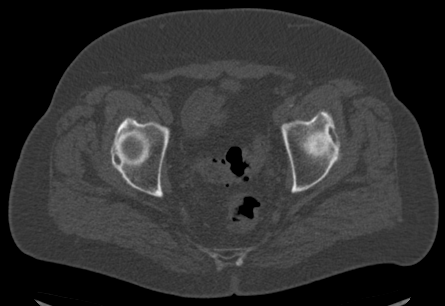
CT, axial slice, bone window.
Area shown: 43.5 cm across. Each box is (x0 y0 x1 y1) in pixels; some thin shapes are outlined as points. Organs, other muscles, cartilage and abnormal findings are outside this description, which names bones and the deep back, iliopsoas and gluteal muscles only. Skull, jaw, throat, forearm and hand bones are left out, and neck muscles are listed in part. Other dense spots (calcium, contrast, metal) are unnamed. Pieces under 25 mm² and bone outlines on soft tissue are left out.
Pelvic level.
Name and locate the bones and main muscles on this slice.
[{"structure": "left ilium and acetabulum", "location": "(280 110 340 192)"}, {"structure": "right ilium and acetabulum", "location": "(110 118 169 197)"}, {"structure": "sacrum", "location": "(200 247 251 269)"}, {"structure": "left gluteus maximus", "location": "(255 179 399 267)"}, {"structure": "right gluteus maximus", "location": "(52 191 200 274)"}, {"structure": "left gluteus medius", "location": "(352 122 390 186)"}, {"structure": "right gluteus medius", "location": "(53 136 94 192)"}, {"structure": "left gluteus minimus", "location": "outline 358,113 365,118 365,135 356,163 348,175 327,183 343,155 351,135 352,119"}, {"structure": "right gluteus minimus", "location": "(86 130 122 186)"}, {"structure": "left iliopsoas", "location": "(292 85 350 117)"}, {"structure": "right iliopsoas", "location": "(106 91 157 120)"}]